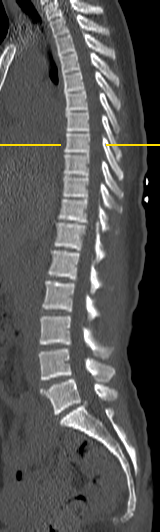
Sagittal CT along the spine; the yellow line, broken over the vertebra, marks the level of the next picture.
Level: T8.
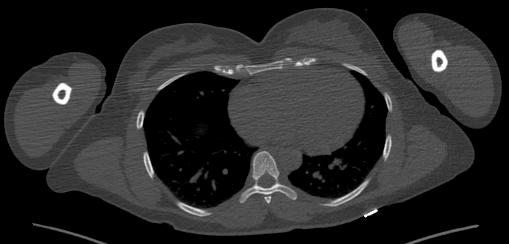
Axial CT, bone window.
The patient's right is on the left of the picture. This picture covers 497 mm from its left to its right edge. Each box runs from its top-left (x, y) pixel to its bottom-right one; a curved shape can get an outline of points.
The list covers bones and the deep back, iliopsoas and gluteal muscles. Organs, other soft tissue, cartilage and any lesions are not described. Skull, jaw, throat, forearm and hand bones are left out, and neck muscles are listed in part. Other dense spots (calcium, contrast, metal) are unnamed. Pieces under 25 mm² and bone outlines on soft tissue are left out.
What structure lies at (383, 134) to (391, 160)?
Left 7th rib.
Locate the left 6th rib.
At (385, 92) to (391, 110).
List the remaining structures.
Right 5th rib: (158, 72) to (187, 88)
Left 8th rib: (324, 178) to (370, 205)
Right deep back muscles: (226, 195) to (263, 220)
Sternum: (242, 60) to (285, 74)
Left deep back muscles: (272, 195) to (310, 216)
Left 5th rib: (343, 63) to (367, 74)
Right humerus: (52, 82) to (71, 104)
Right 7th rib: (143, 152) to (153, 177)
T8 vertebra: (252, 151) to (279, 179) and outline (277, 183) (290, 188) (296, 197) (292, 199) (282, 191) (274, 191) (270, 194) (252, 193) (241, 202) (241, 194) (248, 189) (254, 186) (267, 189)
Right 6th rib: (137, 111) to (143, 128)
Part of T7: (264, 197) to (270, 202)
Left humerus: (431, 49) to (448, 72)
Right 8th rib: (175, 201) to (210, 216)